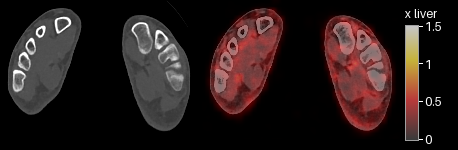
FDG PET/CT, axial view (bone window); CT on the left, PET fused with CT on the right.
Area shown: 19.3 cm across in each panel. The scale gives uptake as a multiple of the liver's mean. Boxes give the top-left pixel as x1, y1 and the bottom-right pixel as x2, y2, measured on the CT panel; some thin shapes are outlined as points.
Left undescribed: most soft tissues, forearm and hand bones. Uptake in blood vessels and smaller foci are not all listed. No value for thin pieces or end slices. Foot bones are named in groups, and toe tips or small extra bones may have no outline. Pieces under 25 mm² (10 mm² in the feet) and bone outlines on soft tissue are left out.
The slice passes through the ankles or feet.
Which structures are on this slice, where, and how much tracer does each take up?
[{"structure": "left metatarsal bones", "location": "x1=132 y1=20 x2=182 y2=74", "uptake": "mean uptake 0.2 times the liver's"}, {"structure": "right metatarsal bones", "location": "outline 40,24 47,28 36,41 36,51 31,55 30,70 25,74 22,90 14,91 12,71 18,55 and x1=54 y1=15 x2=71 y2=33", "uptake": "mean uptake 0.2 times the liver's"}, {"structure": "left tarsal bones", "location": "x1=166 y1=72 x2=183 y2=90"}]